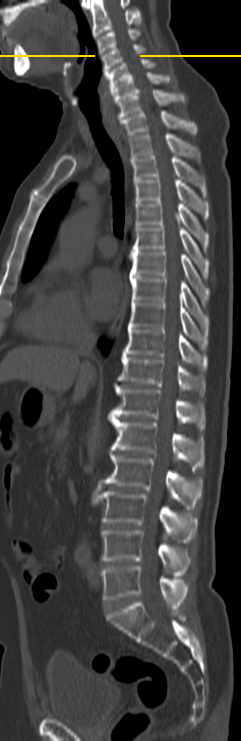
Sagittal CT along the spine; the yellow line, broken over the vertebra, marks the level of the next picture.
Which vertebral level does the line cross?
Level: C4.
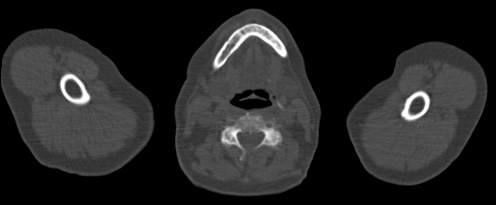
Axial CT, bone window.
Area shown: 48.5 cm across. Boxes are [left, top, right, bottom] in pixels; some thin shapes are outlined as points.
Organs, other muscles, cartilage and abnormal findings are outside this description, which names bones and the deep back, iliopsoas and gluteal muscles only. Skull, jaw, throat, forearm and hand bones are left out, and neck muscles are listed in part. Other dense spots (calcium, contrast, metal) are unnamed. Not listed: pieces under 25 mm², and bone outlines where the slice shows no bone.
C4 vertebra: [221, 114, 282, 159]. The left humerus is at [401, 90, 430, 122]. Right humerus: [59, 72, 90, 106].